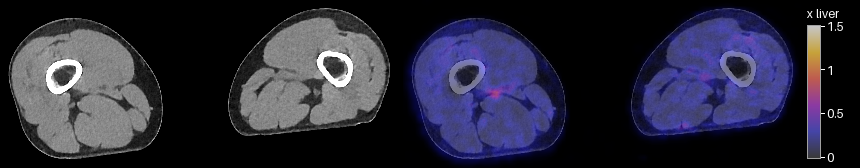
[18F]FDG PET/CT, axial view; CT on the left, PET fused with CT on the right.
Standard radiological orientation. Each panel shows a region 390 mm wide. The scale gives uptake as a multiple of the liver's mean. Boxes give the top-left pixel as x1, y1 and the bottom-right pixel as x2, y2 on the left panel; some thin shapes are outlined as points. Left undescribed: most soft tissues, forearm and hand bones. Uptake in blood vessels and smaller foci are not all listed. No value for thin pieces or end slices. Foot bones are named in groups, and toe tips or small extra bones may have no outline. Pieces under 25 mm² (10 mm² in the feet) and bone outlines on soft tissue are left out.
The slice passes through the thighs.
Left femur, x1=317 y1=49 x2=353 y2=87, mean uptake 0.1 times the liver's. The right femur is at x1=46 y1=58 x2=81 y2=93, mean uptake 0.1 times the liver's.